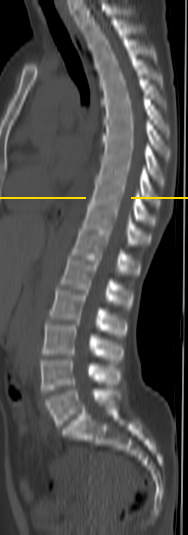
The yellow line on this side view shows where the following axial slice lies.
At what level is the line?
The slice is at T10.
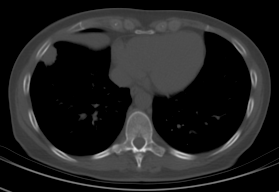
Transverse CT slice, bone window.
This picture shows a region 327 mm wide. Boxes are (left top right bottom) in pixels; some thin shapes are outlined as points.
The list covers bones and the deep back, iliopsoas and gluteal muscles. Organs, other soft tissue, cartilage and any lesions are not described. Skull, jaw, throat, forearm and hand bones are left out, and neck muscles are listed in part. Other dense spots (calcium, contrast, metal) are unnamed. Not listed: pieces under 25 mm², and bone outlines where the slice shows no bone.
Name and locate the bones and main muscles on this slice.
Structures:
Part of T9: (135 154 142 166)
T10 vertebra: (117 112 164 155)
Left 6th rib: (233 40 246 56)
Left 7th rib: (250 70 256 87)
Left 8th rib: (246 99 253 117)
Left 9th rib: (212 132 239 155)
Left 10th rib: (159 145 192 159)
Right 5th rib: (68 26 75 31)
Right 6th rib: (36 41 49 59)
Right 7th rib: (23 75 29 95)
Right 8th rib: (29 111 38 132)
Right 9th rib: (52 148 76 162)
Right 10th rib: (94 138 124 158)
Sternum: (138 30 147 33)
Left deep back muscles: (143 155 182 170)
Right deep back muscles: (99 154 134 169)